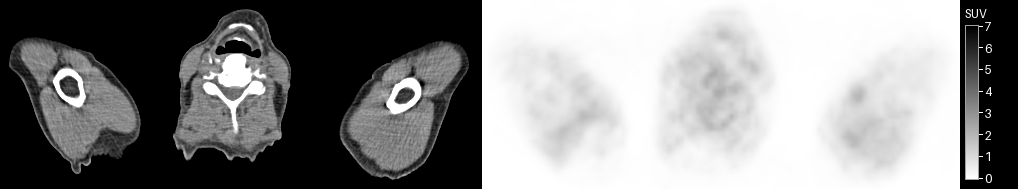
18F-FDG PET/CT, transverse slice; CT on the left, PET in inverted gray scale on the right.
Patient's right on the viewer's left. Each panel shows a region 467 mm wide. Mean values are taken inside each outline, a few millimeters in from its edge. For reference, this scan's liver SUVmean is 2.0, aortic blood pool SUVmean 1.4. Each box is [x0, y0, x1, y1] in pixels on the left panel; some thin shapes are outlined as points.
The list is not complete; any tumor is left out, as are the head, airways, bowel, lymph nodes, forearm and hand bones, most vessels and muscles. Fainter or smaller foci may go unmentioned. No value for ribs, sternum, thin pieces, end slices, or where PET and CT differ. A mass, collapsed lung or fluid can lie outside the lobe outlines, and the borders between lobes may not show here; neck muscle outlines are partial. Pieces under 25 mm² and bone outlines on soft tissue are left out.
Middle of the neck.
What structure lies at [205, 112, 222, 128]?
Right deep back muscles (part).
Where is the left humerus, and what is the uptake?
At [387, 77, 421, 113]; SUVmean 0.7.
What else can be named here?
Left deep back muscles (part): [243, 112, 254, 128]
Right humerus: [53, 68, 84, 106]; SUVmean 0.7
Cervical vertebrae (parts of two levels): [203, 54, 251, 85] and [254, 70, 265, 77] and outline 252,81 259,81 262,84 260,88 264,89 256,93 249,91 236,104 235,128 231,107 219,94 208,93 205,84 214,84 226,100 234,101 245,93; SUVmean 1.9